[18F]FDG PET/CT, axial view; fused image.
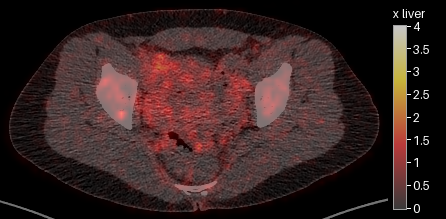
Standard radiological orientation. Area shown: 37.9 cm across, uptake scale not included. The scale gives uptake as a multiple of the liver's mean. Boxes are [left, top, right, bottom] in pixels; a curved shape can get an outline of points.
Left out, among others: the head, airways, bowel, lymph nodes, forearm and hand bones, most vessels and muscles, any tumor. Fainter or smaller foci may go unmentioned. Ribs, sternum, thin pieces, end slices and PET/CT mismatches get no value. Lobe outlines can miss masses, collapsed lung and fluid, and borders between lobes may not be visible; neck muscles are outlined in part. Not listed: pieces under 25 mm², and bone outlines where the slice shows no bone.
Pelvis.
Structures:
Left external iliac or femoral artery: [241, 60, 247, 70]
Right external iliac or femoral artery: [139, 51, 149, 64]
Left external iliac vein: [237, 71, 246, 88]
Right external iliac or femoral vein: [145, 63, 153, 88]
Left gluteus maximus: outline 336,111 340,136 332,145 281,168 249,190 228,193 222,188 231,169 251,154 276,138 300,131; mean uptake 0.2 times the liver's
Right gluteus maximus: outline 51,108 71,122 112,135 141,152 166,177 173,189 172,198 159,198 104,168 57,150 47,134; mean uptake 0.2 times the liver's
Left gluteus medius: [285, 49, 338, 128]; mean uptake 0.3 times the liver's
Right gluteus medius: [51, 49, 86, 122]; mean uptake 0.2 times the liver's
Left gluteus minimus: [285, 57, 304, 117]; mean uptake 0.3 times the liver's
Right gluteus minimus: [79, 58, 106, 116]; mean uptake 0.2 times the liver's
Left iliopsoas: [250, 40, 290, 77]; mean uptake 0.3 times the liver's
Right iliopsoas: [101, 39, 143, 77]; mean uptake 0.2 times the liver's
Left ilium and acetabulum: [254, 63, 290, 127]; mean uptake 0.6 times the liver's
Right ilium and acetabulum: [96, 63, 136, 128]; mean uptake 0.6 times the liver's
Coccyx or lowest sacrum: [174, 182, 215, 194]